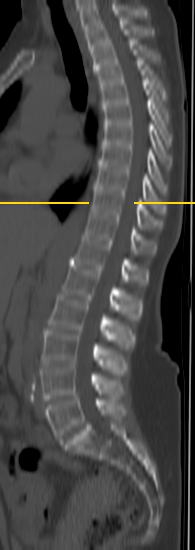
Sagittal CT along the spine; the yellow line, broken over the vertebra, marks the level of the next picture.
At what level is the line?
Level: T10.
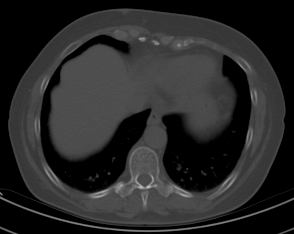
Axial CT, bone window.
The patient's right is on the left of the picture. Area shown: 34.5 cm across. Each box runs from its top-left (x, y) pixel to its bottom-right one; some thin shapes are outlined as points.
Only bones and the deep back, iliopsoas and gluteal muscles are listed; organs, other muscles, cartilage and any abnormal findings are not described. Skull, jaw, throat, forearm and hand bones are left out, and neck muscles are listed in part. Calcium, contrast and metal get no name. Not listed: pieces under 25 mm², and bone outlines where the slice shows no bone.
The part of T9 is at (141, 191) to (148, 206). T10 vertebra at (118, 147) to (168, 196). The left 6th rib is at (238, 58) to (250, 73). Left 7th rib at (251, 90) to (256, 106). Left 8th rib: (245, 128) to (252, 148). Left 9th rib: (207, 174) to (236, 199). Left 10th rib at (160, 172) to (193, 197). Right 6th rib: (61, 42) to (78, 56). Right 7th rib at (40, 76) to (48, 94). Right 8th rib at (35, 118) to (39, 138). The right 9th rib is at (43, 165) to (65, 191). The right 10th rib is at (89, 182) to (123, 197). Sternum at (152, 40) to (158, 45) and (139, 37) to (146, 40). The left deep back muscles are at (148, 193) to (193, 211). Right deep back muscles: (95, 194) to (140, 212).